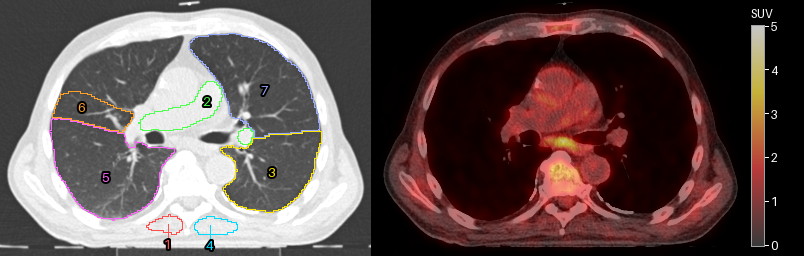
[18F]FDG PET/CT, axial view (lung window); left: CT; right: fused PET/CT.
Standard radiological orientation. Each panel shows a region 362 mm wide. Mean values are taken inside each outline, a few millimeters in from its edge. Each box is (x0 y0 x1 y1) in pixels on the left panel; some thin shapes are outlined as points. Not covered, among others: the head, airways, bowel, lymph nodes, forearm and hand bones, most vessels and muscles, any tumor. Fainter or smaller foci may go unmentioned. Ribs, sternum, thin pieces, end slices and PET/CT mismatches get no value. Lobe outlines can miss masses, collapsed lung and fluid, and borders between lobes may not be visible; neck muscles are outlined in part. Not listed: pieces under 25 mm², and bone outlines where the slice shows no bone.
Chest.
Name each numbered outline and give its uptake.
1: right deep back muscles, SUVmean about 0.9
2: pulmonary artery, SUVmean about 1.4
3: left lower lobe, SUVmean about 0.3
4: left deep back muscles, SUVmean about 0.8
5: right lower lobe, SUVmean about 0.4
6: right middle lobe, SUVmean about 0.3
7: left upper lobe, SUVmean about 0.2
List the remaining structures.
Right upper lobe: (61 36 182 112); SUVmean about 0.2
Aorta: (162 67 196 103) and (206 154 234 184); SUVmean about 1.3
Left scapula: outline 341,184 346,187 339,198 331,204 321,207 306,220 297,224 293,223 294,220 301,219 313,212 330,192
Right scapula: outline 26,172 38,179 45,192 63,211 55,208 31,188 24,176
Sternum: (165 19 201 36)
Vertebrae (parts of two levels): (168 151 208 197) and (197 202 208 209) and (172 204 181 209) and (171 205 210 226); SUVmean about 2.4
Right ribs: (49 79 60 110) and (43 133 51 157) and (52 174 65 198) and (140 189 171 221) and (74 210 102 229)
Left ribs: (247 26 287 56) and (317 96 325 124) and (317 147 327 170) and (305 181 318 201) and (207 187 238 218) and (274 207 296 223)
There is a focus of increased uptake in the chest, near the midline (peak SUV 4.3 in this picture), at (176 137 199 149).